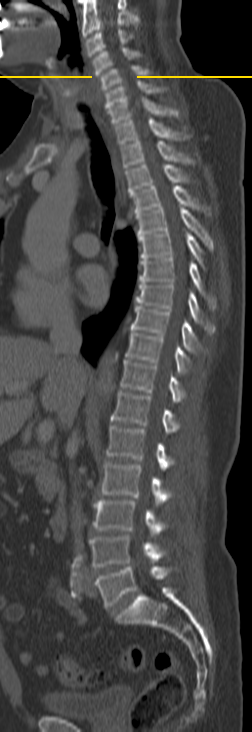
Sagittal CT along the spine; the yellow line, broken over the vertebra, marks the level of the next picture.
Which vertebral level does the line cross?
The slice is at C5.
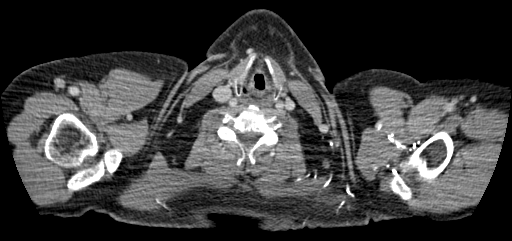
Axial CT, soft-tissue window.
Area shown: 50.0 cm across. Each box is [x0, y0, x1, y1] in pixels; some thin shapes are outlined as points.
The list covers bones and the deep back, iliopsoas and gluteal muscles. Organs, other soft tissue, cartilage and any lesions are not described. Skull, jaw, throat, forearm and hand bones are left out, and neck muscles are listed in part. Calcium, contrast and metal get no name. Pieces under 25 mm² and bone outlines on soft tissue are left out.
[{"structure": "C5 vertebra", "location": "outline 243,113 253,113 264,119 274,117 267,123 269,128 280,123 274,130 276,142 261,142 251,151 254,162 248,154 264,131 237,129 233,119 223,122 226,114 236,119 and [218, 128, 236, 141] and [237, 156, 243, 164]"}, {"structure": "part of C6", "location": "[223, 128, 234, 135]"}, {"structure": "right clavicle", "location": "[104, 151, 121, 172]"}, {"structure": "left humerus", "location": "[402, 132, 453, 181]"}, {"structure": "right humerus", "location": "[45, 113, 96, 167]"}, {"structure": "left scapula", "location": "[391, 172, 411, 199]"}, {"structure": "right scapula", "location": "[69, 159, 105, 190]"}, {"structure": "left deep back muscles (part)", "location": "[258, 154, 268, 167]"}, {"structure": "right deep back muscles (part)", "location": "[209, 150, 233, 172]"}]